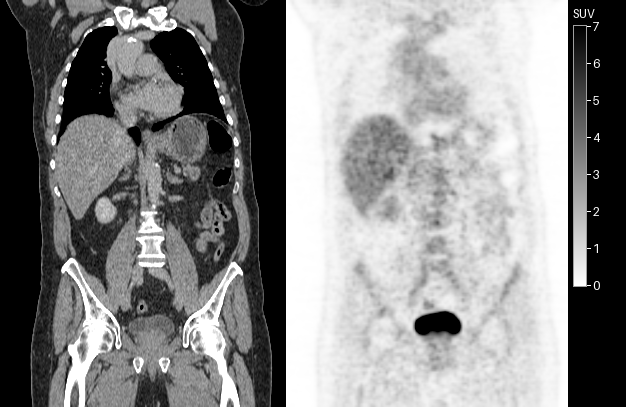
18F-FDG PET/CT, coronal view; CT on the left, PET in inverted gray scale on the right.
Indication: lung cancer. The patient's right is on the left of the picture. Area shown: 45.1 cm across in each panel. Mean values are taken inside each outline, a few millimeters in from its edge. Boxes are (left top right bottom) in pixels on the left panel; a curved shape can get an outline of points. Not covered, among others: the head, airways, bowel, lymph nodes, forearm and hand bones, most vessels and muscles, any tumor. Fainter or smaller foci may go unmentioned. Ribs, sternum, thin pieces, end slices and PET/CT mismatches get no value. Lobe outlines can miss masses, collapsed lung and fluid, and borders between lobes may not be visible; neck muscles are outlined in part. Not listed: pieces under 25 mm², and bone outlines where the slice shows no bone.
The plane lies in the middle of the trunk.
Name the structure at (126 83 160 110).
Left atrium, SUVmean 2.3, below the liver.
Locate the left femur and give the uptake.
Outline 197,326 217,326 221,332 224,339 222,355 227,374 235,388 238,406 220,406 222,375 217,367 217,362 207,353 203,353 200,350 195,352 191,346 192,332; SUVmean 0.9.
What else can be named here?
Right middle lobe: (63 77 111 108); SUVmean 0.8, well below the liver
Left ventricle: (154 88 172 112); SUVmean 2.3, below the liver
Right femur: (63 324 112 406); SUVmean 1.0
Right iliac artery: (128 281 132 292)
Right inferior pubic (ischiopubic) ramus: (133 356 142 372); SUVmean 1.5
Stomach: (154 116 205 162); SUVmean 1.5, below the liver
Right atrium: (115 101 133 113); SUVmean 2.2, below the liver
Pancreas: (183 165 200 181); SUVmean 1.6, below the liver
Myocardium: (153 81 182 119); SUVmean 2.0, below the liver
Left iliac vein: (148 266 167 280) and (175 293 182 310); SUVmean 2.2, below the liver
Pulmonary artery: (135 54 155 74); SUVmean 2.1, below the liver
Urinary bladder: (129 313 173 335); peak above SUV 7, the top of the scale
Left gluteus medius: (234 276 249 333); SUVmean 1.1
Left pubic bone: (159 356 169 372); SUVmean 2.0
Right adrenal gland: (118 167 130 181)
Right iliopsoas: (81 221 133 310); SUVmean 1.1
Sternum: (131 15 158 29)
Right iliac vein: (121 293 129 310); SUVmean 1.9, below the liver
Right ilium and acetabulum: outline 70,257 76,261 82,277 96,299 108,309 118,324 119,348 115,346 114,336 107,333 105,329 85,327 83,325 86,315 81,289 77,281 67,271 62,271 63,264; SUVmean 1.6
Right clavicle: (114 6 132 27); SUVmean 1.6
Portal and splenic vein: (175 169 180 173)
Right lower lobe: outline 77,98 91,99 101,107 113,109 113,112 111,115 82,113 71,119 64,126 59,136 63,119 63,99 and (130 128 139 142); SUVmean 0.6, well below the liver
Left iliopsoas: outline 171,227 179,234 188,251 194,268 196,286 199,291 223,266 226,266 226,271 217,288 210,294 205,303 192,312 187,312 168,267 167,238; SUVmean 1.2
Right kidney: (95 197 115 222); SUVmean 2.6, below the liver
Left upper lobe: (150 28 214 100); SUVmean 0.6, well below the liver
Left clavicle: (149 6 165 22); SUVmean 1.8
Left gluteus minimus: (222 285 235 335); SUVmean 1.1
Vertebrae (parts of three levels): (140 212 160 232) and (139 236 164 256) and (140 263 160 265); SUVmean 2.3
Liver: (55 114 123 218) and (132 146 135 158); SUVmean 3.1
Right upper lobe: (67 26 116 83); SUVmean 0.5, well below the liver
Right gluteus medius: (52 278 71 340); SUVmean 1.1
Right ribs: (98 19 113 25) and (84 30 91 37) and (72 49 78 55) and (65 64 70 70) and (62 79 66 85) and (59 98 62 104) and (56 114 59 123) and (51 135 55 145) and (51 159 53 168) and (54 188 59 196)
Left adrenal gland: (166 171 182 185)
Left ilium and acetabulum: outline 233,261 242,273 241,275 237,273 229,281 223,293 217,317 218,325 214,327 204,325 194,333 189,333 188,344 183,346 183,328 187,319 192,313 206,305 215,289 222,282 229,264; SUVmean 1.7
Inferior vena cava: (118 111 136 164); SUVmean 2.2, below the liver
Left ribs: (166 19 175 31) and (187 30 193 37) and (200 47 205 53) and (208 62 212 70) and (214 81 218 87) and (220 96 223 104) and (226 114 232 125) and (234 137 237 145) and (234 159 238 166) and (233 182 237 192)
Right gluteus minimus: (70 279 83 333); SUVmean 1.1
Left lower lobe: outline 209,88 214,88 216,92 225,121 212,113 191,112 173,117 170,121 164,123 162,127 154,130 154,126 159,122 181,113 184,110 184,101; SUVmean 0.5, well below the liver
Aorta: (117 41 142 78) and (144 159 160 203); SUVmean 2.5, below the liver
Right common iliac vein: (132 263 141 280); SUVmean 2.6, below the liver